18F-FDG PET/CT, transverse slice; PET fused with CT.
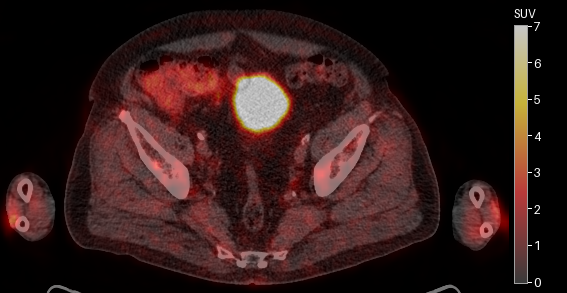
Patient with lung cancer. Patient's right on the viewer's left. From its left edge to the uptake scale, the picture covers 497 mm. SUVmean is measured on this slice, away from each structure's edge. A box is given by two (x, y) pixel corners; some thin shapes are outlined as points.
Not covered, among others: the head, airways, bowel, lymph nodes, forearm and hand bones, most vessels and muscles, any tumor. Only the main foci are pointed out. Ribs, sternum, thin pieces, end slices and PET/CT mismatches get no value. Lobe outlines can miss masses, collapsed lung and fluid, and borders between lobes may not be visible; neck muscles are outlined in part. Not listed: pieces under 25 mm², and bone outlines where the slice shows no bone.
Pelvic level.
| Structure | Location | Uptake |
|---|---|---|
| urinary bladder | (238, 77)-(283, 124) | peak over SUV 7, where the scale ends |
| left iliac artery | (301, 135)-(308, 143) | - |
| right iliac artery | (197, 131)-(205, 139) | - |
| left iliac vein | (294, 143)-(307, 162) | - |
| right iliac vein | (197, 140)-(210, 154) | - |
| left gluteus maximus | outline (406, 204) (416, 211) (413, 227) (341, 248) (303, 267) (288, 264) (291, 254) (320, 232) (343, 224) (379, 220) | SUVmean about 0.7 |
| right gluteus maximus | outline (97, 197) (129, 217) (191, 232) (210, 246) (216, 264) (203, 267) (150, 245) (97, 233) (89, 223) (92, 201) | SUVmean about 0.6 |
| left gluteus medius | (334, 128)-(410, 219) | SUVmean about 0.8 |
| right gluteus medius | outline (100, 132) (110, 135) (120, 168) (146, 195) (150, 205) (166, 209) (170, 216) (161, 216) (154, 211) (121, 210) (100, 196) (94, 180) (94, 140) | SUVmean about 0.9 |
| left gluteus minimus | outline (378, 124) (387, 124) (391, 131) (374, 167) (353, 190) (343, 191) (343, 184) (357, 168) (368, 147) (371, 132) | SUVmean about 0.8 |
| right gluteus minimus | outline (114, 124) (125, 129) (134, 153) (162, 184) (165, 194) (147, 190) (127, 170) (112, 134) | SUVmean about 0.8 |
| left iliopsoas | (311, 104)-(368, 156) | SUVmean about 0.7 |
| right iliopsoas | (134, 111)-(191, 160) | SUVmean about 0.9 |
| left ilium | (314, 124)-(368, 196) | SUVmean about 1.3 |
| right ilium | outline (123, 111) (128, 112) (161, 148) (185, 166) (188, 174) (185, 196) (174, 196) (147, 168) (127, 124) (121, 120) | SUVmean about 1.3 |
| sacrum | (217, 246)-(268, 267) and (272, 251)-(287, 259) | SUVmean about 0.6 |